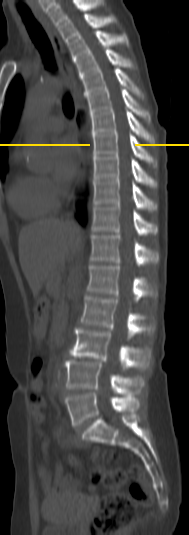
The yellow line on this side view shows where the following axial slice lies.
Level: T8.
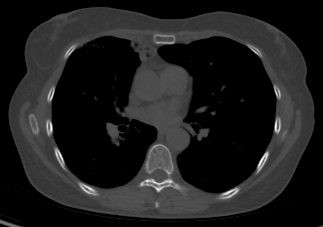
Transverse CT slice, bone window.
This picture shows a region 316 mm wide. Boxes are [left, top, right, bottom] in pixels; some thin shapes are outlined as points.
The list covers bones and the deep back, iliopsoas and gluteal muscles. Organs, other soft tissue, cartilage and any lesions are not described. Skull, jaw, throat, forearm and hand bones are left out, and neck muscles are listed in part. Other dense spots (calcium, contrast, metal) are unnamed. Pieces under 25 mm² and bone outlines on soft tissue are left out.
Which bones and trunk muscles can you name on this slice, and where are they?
T8 vertebra at [146, 144, 172, 175] and [138, 178, 186, 194]. Left 4th rib: [249, 45, 261, 57]. Left 5th rib at [274, 86, 280, 99]. Left 6th rib at [274, 118, 280, 134]. Left 7th rib at [255, 153, 268, 174]. The left 8th rib is at [216, 189, 237, 198]. The right 4th rib is at [64, 46, 73, 59]. Right 5th rib at [47, 88, 53, 103]. The right 6th rib is at [47, 121, 52, 137]. Right 7th rib at [55, 150, 66, 170]. Right 8th rib at [80, 184, 98, 195]. The sternum is at [153, 34, 175, 43]. Right scapula: [30, 115, 38, 133]. Left deep back muscles: [162, 190, 198, 209]. Right deep back muscles: [122, 188, 153, 206].